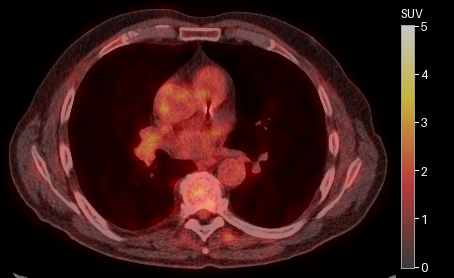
FDG PET/CT, transverse slice; PET fused with CT.
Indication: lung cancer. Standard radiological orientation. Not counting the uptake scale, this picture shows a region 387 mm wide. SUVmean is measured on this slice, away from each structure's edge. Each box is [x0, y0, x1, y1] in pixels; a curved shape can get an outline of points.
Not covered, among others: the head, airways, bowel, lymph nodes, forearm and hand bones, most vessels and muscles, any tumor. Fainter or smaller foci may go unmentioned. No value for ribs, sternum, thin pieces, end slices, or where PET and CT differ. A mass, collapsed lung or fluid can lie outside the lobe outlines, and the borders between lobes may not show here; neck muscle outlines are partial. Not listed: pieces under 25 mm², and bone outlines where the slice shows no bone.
Thoracic level.
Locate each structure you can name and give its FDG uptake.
| Structure | Location | Uptake |
|---|---|---|
| left lower lobe | [231, 143, 324, 227] | SUVmean about 0.4 |
| right lower lobe | [77, 155, 195, 230] | SUVmean about 0.5 |
| right middle lobe | [70, 108, 150, 173] | SUVmean about 0.4 |
| left upper lobe | [204, 43, 324, 151] | SUVmean about 0.3 |
| right upper lobe | [70, 43, 195, 134] | SUVmean about 0.4 |
| left atrium | [181, 129, 212, 154] | SUVmean about 1.7 |
| aorta | [154, 85, 193, 119] and [217, 158, 246, 187] | SUVmean about 1.9 |
| main pulmonary artery | [194, 68, 227, 105] | SUVmean about 1.8 |
| pulmonary artery | [142, 140, 161, 156] | - |
| left deep back muscles | [210, 229, 249, 250] | SUVmean about 1.4 |
| right deep back muscles | [159, 231, 198, 253] | SUVmean about 1.1 |
| left scapula | outline 357,159 360,161 360,165 353,180 333,205 319,216 320,212 340,193 348,169 | - |
| right scapula | outline 33,147 43,160 53,187 73,203 77,211 56,194 41,174 32,155 | - |
| sternum | [179, 27, 220, 40] | - |
| vertebra | [182, 172, 222, 213] and [185, 221, 223, 239] | SUVmean about 1.9 |
| right ribs | [99, 34, 127, 57] and [60, 89, 73, 124] and [60, 145, 72, 176] and outline 76,194 86,200 111,232 123,239 111,238 97,228 80,207 and [180, 206, 187, 219] | - |
| left ribs | [279, 49, 298, 64] and [319, 88, 330, 116] and [330, 132, 338, 156] and [319, 169, 333, 202] and outline 225,200 230,214 245,225 281,229 301,224 286,236 259,236 244,231 224,218 221,208 | - |